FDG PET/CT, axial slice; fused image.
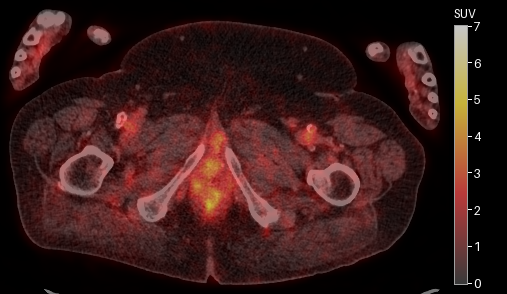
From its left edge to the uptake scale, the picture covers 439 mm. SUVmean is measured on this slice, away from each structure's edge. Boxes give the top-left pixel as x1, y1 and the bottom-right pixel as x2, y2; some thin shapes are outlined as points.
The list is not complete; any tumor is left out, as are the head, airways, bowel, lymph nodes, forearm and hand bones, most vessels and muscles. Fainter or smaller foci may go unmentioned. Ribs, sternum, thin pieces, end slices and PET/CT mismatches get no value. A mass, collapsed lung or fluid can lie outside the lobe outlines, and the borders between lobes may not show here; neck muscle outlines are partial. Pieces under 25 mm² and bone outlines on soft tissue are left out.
Pelvis.
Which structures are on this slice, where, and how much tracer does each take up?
Left gluteus maximus, x1=235 y1=217 x2=370 y2=268, SUVmean about 0.7. The right gluteus maximus is at x1=46 y1=198 x2=180 y2=257, SUVmean about 0.8. The left iliopsoas is at x1=324 y1=156 x2=331 y2=162. The right iliopsoas is at x1=93 y1=132 x2=108 y2=146. Left inferior pubic (ischiopubic) ramus and ischium outline 224,147 231,149 236,156 253,191 277,210 274,222 263,226 250,214 246,198 224,159: SUVmean about 1.2. Right inferior pubic (ischiopubic) ramus and ischium, outline 200,144 203,144 202,155 169,198 165,214 152,222 144,219 138,211 138,200 159,192 173,180, SUVmean about 1.0. The left femur is at x1=308 y1=162 x2=359 y2=206, SUVmean about 1.0. Right femur x1=59 y1=145 x2=113 y2=195: SUVmean about 0.8.
Further areas of uptake in the abdomen or pelvis: x1=207 y1=201 x2=212 y2=208; peak SUV 5.1 in this picture.